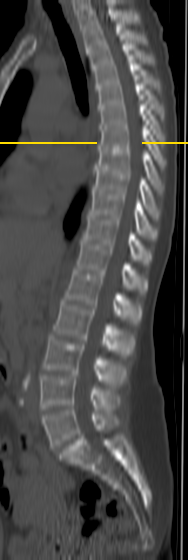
Sagittal CT along the spine; the yellow line, broken over the vertebra, marks the level of the next picture.
The line crosses the T7 vertebral body.
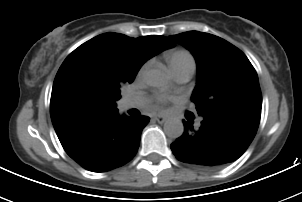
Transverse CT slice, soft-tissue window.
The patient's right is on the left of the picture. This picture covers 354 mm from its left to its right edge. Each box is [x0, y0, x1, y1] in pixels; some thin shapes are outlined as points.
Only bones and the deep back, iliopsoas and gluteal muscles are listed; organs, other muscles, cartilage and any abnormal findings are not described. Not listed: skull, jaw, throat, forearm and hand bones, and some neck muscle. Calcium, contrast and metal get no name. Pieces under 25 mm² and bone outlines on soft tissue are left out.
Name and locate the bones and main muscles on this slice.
Structures:
T7: [141, 127, 167, 155] and [137, 162, 170, 175]
Left rib 4: [204, 27, 215, 33]
Left rib 5: [247, 52, 260, 73]
Left rib 6: [260, 99, 267, 127]
Left rib 7: outline 247,151 249,151 249,155 235,170 225,176 214,176 233,164
Left rib 8: [167, 153, 175, 163]
Right rib 4: [68, 37, 90, 53]
Right rib 5: [45, 84, 50, 107]
Right rib 6: [50, 130, 64, 157]
Right rib 7: [83, 171, 104, 178]
Sternum: [138, 25, 166, 34]
Left scapula: [269, 125, 277, 133]
Right scapula: [28, 126, 58, 157]
Left paraspinal muscles: [159, 170, 191, 183]
Right paraspinal muscles: [119, 170, 150, 184]